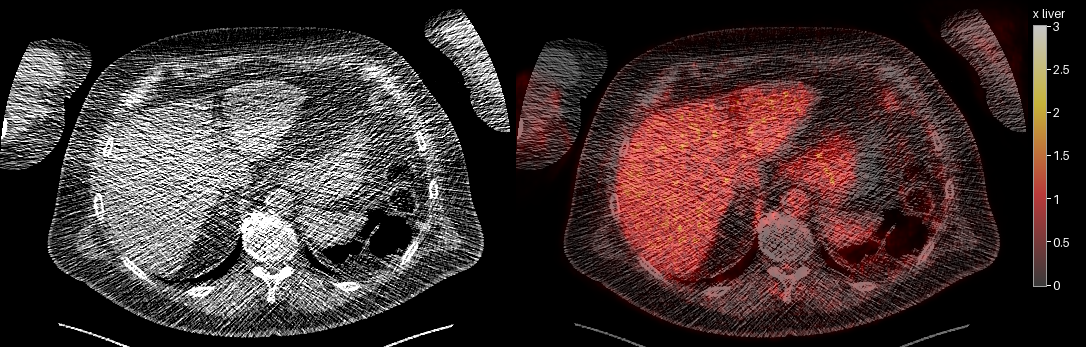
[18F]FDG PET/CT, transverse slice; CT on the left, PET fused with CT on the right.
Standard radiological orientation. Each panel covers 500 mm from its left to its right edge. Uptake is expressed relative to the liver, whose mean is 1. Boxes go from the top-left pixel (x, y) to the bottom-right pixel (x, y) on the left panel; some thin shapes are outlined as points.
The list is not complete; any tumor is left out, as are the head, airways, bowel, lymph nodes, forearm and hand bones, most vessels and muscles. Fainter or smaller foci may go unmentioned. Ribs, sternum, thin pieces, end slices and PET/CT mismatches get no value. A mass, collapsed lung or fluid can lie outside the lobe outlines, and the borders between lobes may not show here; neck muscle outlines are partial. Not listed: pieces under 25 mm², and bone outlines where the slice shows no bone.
Level of the lung bases and upper abdomen.
| Structure | Location | Uptake |
|---|---|---|
| right adrenal gland | (218, 194) to (228, 215) | - |
| liver | (104, 80) to (306, 276) | mean uptake on this slice 1.0 times the whole liver's mean |
| left lower lobe | (304, 248) to (332, 273) | - |
| right lower lobe | outline (238, 239) (240, 250) (237, 258) (225, 273) (208, 281) (187, 281) (200, 277) (220, 265) (232, 253) | - |
| spleen | (302, 206) to (355, 247) | mean uptake 0.7 times the liver's |
| stomach | (282, 136) to (361, 207) | mean uptake 0.6 times the liver's |
| aorta | (264, 189) to (292, 216) | mean uptake 0.8 times the liver's |
| inferior vena cava | (221, 171) to (251, 190) | mean uptake 0.7 times the liver's |
| left deep back muscles | (279, 277) to (338, 308) | mean uptake 0.3 times the liver's |
| right deep back muscles | (205, 277) to (265, 313) | mean uptake 0.3 times the liver's |
| right humerus | (2, 121) to (6, 136) | - |
| vertebrae (parts of two levels) | (261, 219) to (289, 236) and (252, 251) to (265, 260) and (281, 267) to (291, 271) and outline (255, 270) (270, 275) (290, 272) (275, 286) (272, 302) (268, 301) (269, 287) (266, 281) (255, 275) | - |
| right ribs | (103, 138) to (112, 156) and (94, 193) to (103, 219) and (124, 258) to (147, 279) and (188, 287) to (212, 295) | - |
| left ribs | (416, 131) to (424, 149) and (430, 181) to (436, 197) and (401, 243) to (416, 264) and (337, 282) to (358, 289) | - |